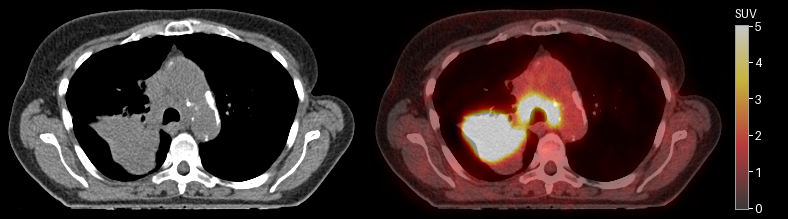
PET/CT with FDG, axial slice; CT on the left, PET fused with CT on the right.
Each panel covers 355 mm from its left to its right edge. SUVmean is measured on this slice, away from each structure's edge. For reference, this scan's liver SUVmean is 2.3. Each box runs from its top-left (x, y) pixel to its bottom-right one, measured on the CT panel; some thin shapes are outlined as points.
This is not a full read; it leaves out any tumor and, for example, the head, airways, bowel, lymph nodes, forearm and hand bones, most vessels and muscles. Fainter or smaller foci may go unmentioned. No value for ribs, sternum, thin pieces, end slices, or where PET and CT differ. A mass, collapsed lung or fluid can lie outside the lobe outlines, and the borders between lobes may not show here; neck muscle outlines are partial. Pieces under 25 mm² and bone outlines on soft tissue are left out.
Chest.
Structures:
Lower lobe of the left lung: (200, 134) to (285, 181); mean SUV 0.3, well below the liver
Lower lobe of the right lung: outline (74, 126) (90, 128) (117, 169) (130, 172) (131, 179) (116, 179) (97, 168) (83, 150) and (154, 149) to (167, 167)
Upper lobe of the left lung: (174, 34) to (296, 137); mean SUV 0.3, well below the liver
Upper lobe of the right lung: (66, 37) to (172, 127); mean SUV 0.4, well below the liver
Aorta: (166, 58) to (219, 139); mean SUV 1.7, below the liver
Left paraspinal muscles: (186, 183) to (213, 196); mean SUV 1.0
Right paraspinal muscles: (143, 180) to (178, 196); mean SUV 1.1
Left scapula: outline (315, 130) (318, 131) (319, 135) (306, 144) (304, 156) (299, 164) (271, 190) (275, 183) (299, 160) (303, 151) (305, 135)
Right scapula: outline (46, 133) (54, 136) (65, 163) (86, 182) (86, 185) (68, 171) (61, 160) (57, 148) (40, 137)
Sternum: (165, 20) to (193, 34)
Vertebrae (parts of two levels): (171, 134) to (196, 148) and outline (194, 148) (195, 168) (212, 178) (212, 187) (196, 179) (179, 182) (168, 177) (153, 181) (154, 175) (173, 165) (173, 149) (192, 151) and (179, 183) to (185, 191)
Right ribs: (120, 34) to (138, 44) and (76, 54) to (90, 68) and (59, 80) to (67, 94) and (63, 111) to (71, 130) and (76, 148) to (102, 179) and (162, 155) to (171, 171)
Left ribs: (220, 28) to (242, 41) and (273, 52) to (287, 67) and (294, 80) to (302, 99) and (286, 123) to (296, 148) and (197, 159) to (201, 168) and (211, 175) to (267, 188)
An area of increased uptake lies in the chest, right of the midline, next to the aorta and the lower lobe of the right lung, covering (95, 92) to (192, 161); peak above the display maximum of SUV 5.